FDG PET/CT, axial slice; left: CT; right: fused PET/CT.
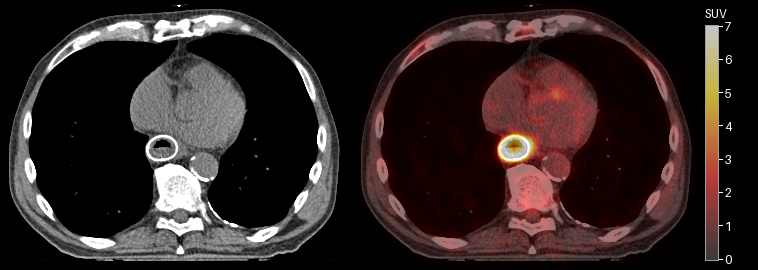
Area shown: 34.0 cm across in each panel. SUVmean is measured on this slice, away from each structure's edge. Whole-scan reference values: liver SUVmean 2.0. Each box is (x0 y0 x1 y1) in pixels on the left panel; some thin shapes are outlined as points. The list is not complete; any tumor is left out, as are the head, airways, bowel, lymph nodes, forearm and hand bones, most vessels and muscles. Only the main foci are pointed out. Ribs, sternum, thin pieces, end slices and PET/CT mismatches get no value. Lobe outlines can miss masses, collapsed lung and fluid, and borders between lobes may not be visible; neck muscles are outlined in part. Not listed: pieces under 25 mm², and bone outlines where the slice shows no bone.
Thoracic level.
Structures:
- Left lower lobe: (208 99 316 226); SUVmean 0.3, well below the liver
- Right lower lobe: (29 96 152 237); SUVmean 0.4, well below the liver
- Right middle lobe: (39 41 175 128); SUVmean 0.2, well below the liver
- Left upper lobe: (190 33 309 132); SUVmean 0.2, well below the liver
- Myocardium: outline 226,82 239,87 249,102 244,128 233,138 223,136 236,118 236,102 232,98 219,101 199,98 200,93; SUVmean 1.4, below the liver
- Left atrium: (166 118 224 146); SUVmean 1.3, below the liver
- Right atrium: (128 72 173 129); SUVmean 1.0, below the liver
- Left ventricle: (191 99 236 132); SUVmean 1.4, below the liver
- Right ventricle: (177 61 229 94); SUVmean 1.2, below the liver
- Aorta: (191 152 218 180) and (177 98 184 111); SUVmean 1.4, below the liver
- Left deep back muscles: (185 233 238 249); SUVmean 0.7
- Right deep back muscles: (126 232 175 249); SUVmean 0.8
- Sternum: (156 23 189 40)
- Vertebrae (parts of two levels): (156 164 202 211) and (157 218 202 234) and (177 247 182 252); SUVmean 1.8
- Right ribs: outline 85,37 87,40 81,44 79,49 66,55 50,71 46,71 60,50 71,42 and (23 113 30 138) and (25 159 35 183) and (37 196 55 220) and (82 238 115 248)
- Left ribs: (296 61 315 101) and (317 127 326 151) and (310 162 319 183) and (294 192 306 212) and (201 206 209 220) and (248 229 275 240)
Focal uptake in the chest, near the midline, next to the right lower lobe and the left atrium, at (145 133 183 163): peak above SUV 7, the top of the scale.